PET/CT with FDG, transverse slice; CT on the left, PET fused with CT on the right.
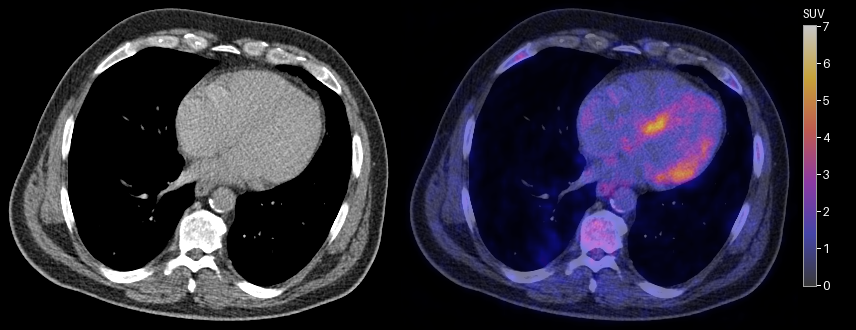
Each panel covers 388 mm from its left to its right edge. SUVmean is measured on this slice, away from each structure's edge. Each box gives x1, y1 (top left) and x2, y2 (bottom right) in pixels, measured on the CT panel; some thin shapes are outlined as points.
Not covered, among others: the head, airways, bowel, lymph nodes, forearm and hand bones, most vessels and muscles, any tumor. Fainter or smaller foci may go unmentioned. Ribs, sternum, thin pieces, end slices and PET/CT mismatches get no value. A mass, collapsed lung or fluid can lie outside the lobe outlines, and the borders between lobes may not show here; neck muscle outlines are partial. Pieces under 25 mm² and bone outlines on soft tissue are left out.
The slice passes through the chest.
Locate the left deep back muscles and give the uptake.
At x1=198 y1=272 x2=238 y2=303; SUVmean 1.0.
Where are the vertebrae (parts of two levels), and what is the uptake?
At x1=165 y1=211 x2=224 y2=273 and x1=189 y1=279 x2=195 y2=289; SUVmean 2.2.
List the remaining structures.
Left upper lobe: outline 280,65 304,69 341,100 352,148 348,173 330,162 311,162 328,133 325,105 316,88; SUVmean 0.3
Left lower lobe: x1=228 y1=162 x2=348 y2=284; SUVmean 0.4
Left ribs: x1=324 y1=75 x2=341 y2=93 and x1=353 y1=136 x2=361 y2=176 and x1=329 y1=205 x2=347 y2=242 and x1=236 y1=281 x2=279 y2=296
Right lower lobe: x1=69 y1=142 x2=193 y2=270; SUVmean 0.5
Aorta: x1=211 y1=188 x2=236 y2=212; SUVmean 1.5
Right deep back muscles: x1=143 y1=269 x2=187 y2=296; SUVmean 1.0
Myocardium: outline 297,93 312,97 321,108 324,128 318,150 307,167 290,181 259,184 256,177 281,173 305,153 316,128 314,109 304,101 283,105 267,121 232,142 234,129 271,100; SUVmean 3.2
Sternum: x1=215 y1=45 x2=238 y2=52
Left atrium: x1=191 y1=146 x2=255 y2=182; SUVmean 1.4
Right middle lobe: x1=71 y1=48 x2=215 y2=161; SUVmean 0.2
Right ventricle: x1=211 y1=71 x2=299 y2=130; SUVmean 1.3
Right ribs: outline 125,46 133,55 114,62 102,72 94,73 95,69 109,56 and x1=62 y1=120 x2=73 y2=158 and x1=62 y1=188 x2=73 y2=232 and x1=102 y1=268 x2=153 y2=281
Left ventricle: x1=234 y1=102 x2=315 y2=176; SUVmean 2.0
Right atrium: x1=174 y1=86 x2=231 y2=156; SUVmean 1.5